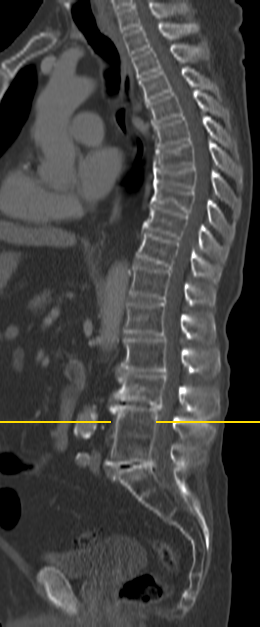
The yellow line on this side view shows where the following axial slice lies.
Level: L4.
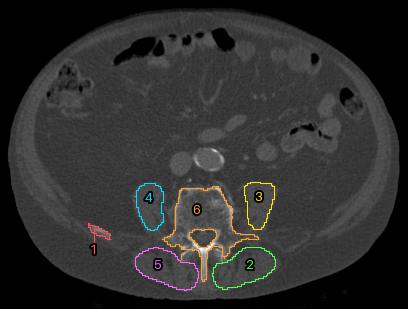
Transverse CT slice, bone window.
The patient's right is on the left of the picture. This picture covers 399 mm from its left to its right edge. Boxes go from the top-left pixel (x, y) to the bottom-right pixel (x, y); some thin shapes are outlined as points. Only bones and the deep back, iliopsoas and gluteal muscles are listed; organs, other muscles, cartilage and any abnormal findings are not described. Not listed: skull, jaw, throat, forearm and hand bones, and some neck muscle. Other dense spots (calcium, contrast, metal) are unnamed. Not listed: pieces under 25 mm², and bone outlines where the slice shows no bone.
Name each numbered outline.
1: right ilium
2: left deep back muscles
3: left psoas
4: right psoas
5: right deep back muscles
6: L4 vertebra
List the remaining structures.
Part of L3: (182, 250) to (192, 261) and (215, 248) to (221, 259)